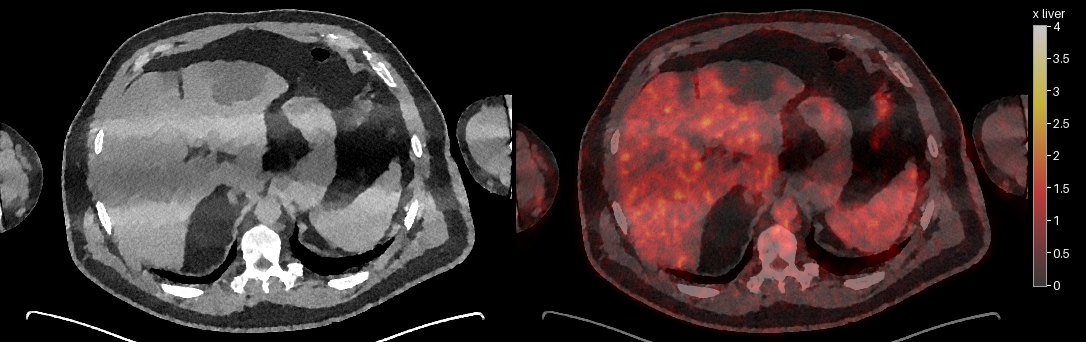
PET/CT with FDG, axial view; left: CT; right: fused PET/CT.
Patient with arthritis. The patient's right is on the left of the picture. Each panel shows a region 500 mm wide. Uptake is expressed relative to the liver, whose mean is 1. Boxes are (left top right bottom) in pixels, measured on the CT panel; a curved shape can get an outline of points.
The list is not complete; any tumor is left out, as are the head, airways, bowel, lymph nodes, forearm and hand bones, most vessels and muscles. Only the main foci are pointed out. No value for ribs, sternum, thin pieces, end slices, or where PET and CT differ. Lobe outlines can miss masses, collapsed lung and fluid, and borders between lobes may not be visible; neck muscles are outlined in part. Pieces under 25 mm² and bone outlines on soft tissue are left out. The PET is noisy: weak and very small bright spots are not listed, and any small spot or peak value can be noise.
Lower chest and upper abdomen.
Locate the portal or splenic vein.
At (195 154 215 164).
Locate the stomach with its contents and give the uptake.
At (273 96 335 208); about 0.6 x liver.
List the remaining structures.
Left paraspinal muscles: (271 281 330 305); about 0.3 x liver
Lower lobe of the right lung: outline 233,246 234,258 215,281 187,284 156,273 163,271 184,277 206,277 224,264
Lower lobe of the left lung: outline 295,232 302,248 325,260 350,259 369,254 381,246 387,247 370,261 341,273 319,274 302,264 293,251 290,239
IVC: (228 180 243 199)
Spleen: (310 159 403 253); about 1.1 x liver
Left ribs: (372 63 394 86) and (412 137 420 157) and (405 203 417 229) and (327 273 367 288)
Right ribs: (95 132 102 154) and (97 203 111 234) and (164 285 205 297)
Right adrenal: (226 192 237 204)
Vertebrae (parts of two levels): (241 226 280 264) and (232 266 292 291) and (264 285 268 293); about 0.9 x liver
Aorta: (255 197 280 224); about 1.1 x liver
Right paraspinal muscles: (203 281 260 311); about 0.3 x liver
Liver: (98 60 286 268); here 1.1 times the whole liver's mean